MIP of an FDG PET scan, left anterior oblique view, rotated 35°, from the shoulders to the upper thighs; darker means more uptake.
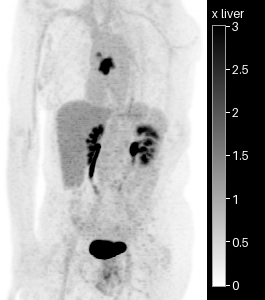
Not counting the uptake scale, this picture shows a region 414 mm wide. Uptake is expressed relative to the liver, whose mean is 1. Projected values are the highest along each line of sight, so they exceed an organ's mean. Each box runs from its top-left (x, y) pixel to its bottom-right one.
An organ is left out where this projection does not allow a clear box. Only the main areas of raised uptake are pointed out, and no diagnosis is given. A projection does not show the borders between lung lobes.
| Structure | Location | Uptake |
|---|---|---|
| liver | (55, 97) to (120, 190) | projected value about 1.1 x the liver's mean |
| spleen | (144, 104) to (169, 136) | projected value about 0.7 x the liver's mean |
| left kidney | (129, 117) to (165, 173) | peak above 3 times the liver's mean, the top of the scale |
| right kidney | (81, 118) to (108, 171) | peak above 3 times the liver's mean, the top of the scale |
| urinary bladder | (87, 239) to (128, 262) | peak above 3 times the liver's mean, the top of the scale |
A focus of increased uptake lies in the chest, right of the midline, at (97, 55) to (116, 76); peak above 3 times the liver's mean, the top of the scale.